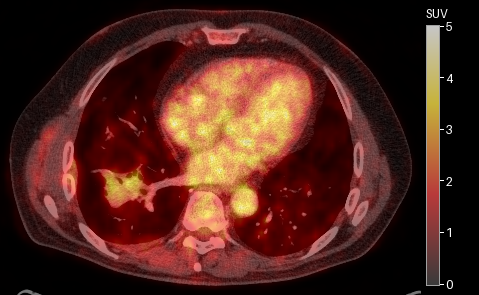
PET/CT with FDG, axial view; PET fused with CT.
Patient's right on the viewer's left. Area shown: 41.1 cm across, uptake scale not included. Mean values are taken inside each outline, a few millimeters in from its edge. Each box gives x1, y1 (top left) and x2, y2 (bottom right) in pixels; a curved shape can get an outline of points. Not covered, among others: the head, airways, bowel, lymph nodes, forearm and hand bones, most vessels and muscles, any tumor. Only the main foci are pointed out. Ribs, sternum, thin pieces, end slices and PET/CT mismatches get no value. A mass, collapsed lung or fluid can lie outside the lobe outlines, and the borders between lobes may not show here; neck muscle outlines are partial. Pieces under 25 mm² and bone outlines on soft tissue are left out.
Thoracic level.
The left lower lobe is at x1=236 y1=160 x2=352 y2=255, SUVmean 1.1. Right lower lobe, x1=77 y1=181 x2=188 y2=247, SUVmean 1.1. The right middle lobe is at x1=74 y1=42 x2=182 y2=175, SUVmean 0.8. Left upper lobe, outline 328,83 332,83 344,111 352,143 352,166 322,159 279,169 277,167 288,157 305,150 313,139, SUVmean 0.7. Myocardium, outline 279,63 295,65 304,71 312,87 312,104 304,127 290,149 278,158 260,161 257,156 276,145 296,121 303,98 299,77 291,72 276,73 262,85 244,113 224,126 222,117 254,77, SUVmean 2.1. The left atrium is at x1=188 y1=134 x2=256 y2=181, SUVmean 3.0. Right atrium, x1=162 y1=88 x2=218 y2=147, SUVmean 2.8. Left ventricle x1=225 y1=73 x2=302 y2=155: SUVmean 3.0. Right ventricle x1=191 y1=56 x2=278 y2=119: SUVmean 2.4. The aorta is at x1=231 y1=188 x2=258 y2=216, SUVmean 3.3. Left deep back muscles, x1=205 y1=251 x2=253 y2=273, SUVmean 1.1. Right deep back muscles x1=154 y1=248 x2=195 y2=269: SUVmean 1.6. Left scapula: x1=352 y1=201 x2=367 y2=224. Right scapula: x1=45 y1=196 x2=57 y2=217. The sternum is at x1=205 y1=28 x2=241 y2=44. The vertebrae (parts of two levels) are at x1=183 y1=191 x2=225 y2=232 and x1=183 y1=237 x2=224 y2=253 and x1=194 y1=264 x2=199 y2=270, SUVmean 2.5. The right ribs are at outline 112,60 114,62 110,69 91,91 87,101 80,106 83,91 89,82 103,66 and x1=63 y1=142 x2=73 y2=170 and x1=63 y1=171 x2=74 y2=199 and outline 80,223 96,234 102,240 105,249 114,254 116,258 94,246 83,235 80,230. The left ribs are at outline 325,68 335,76 341,85 350,107 350,118 346,116 336,88 329,79 and x1=354 y1=143 x2=362 y2=175 and x1=345 y1=188 x2=358 y2=213 and x1=302 y1=228 x2=336 y2=258.